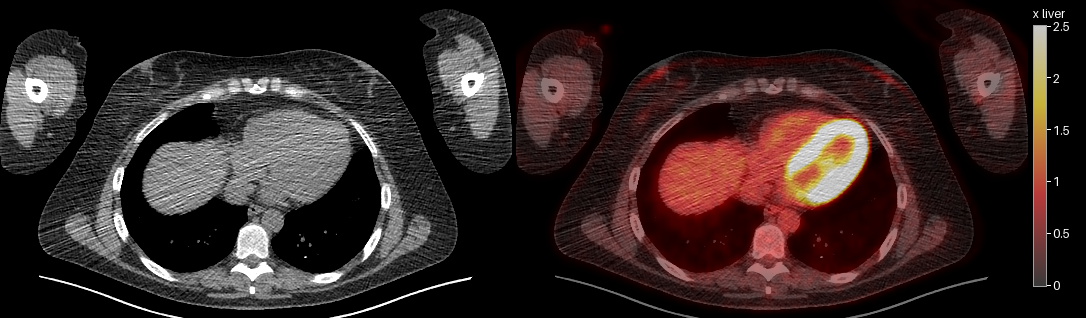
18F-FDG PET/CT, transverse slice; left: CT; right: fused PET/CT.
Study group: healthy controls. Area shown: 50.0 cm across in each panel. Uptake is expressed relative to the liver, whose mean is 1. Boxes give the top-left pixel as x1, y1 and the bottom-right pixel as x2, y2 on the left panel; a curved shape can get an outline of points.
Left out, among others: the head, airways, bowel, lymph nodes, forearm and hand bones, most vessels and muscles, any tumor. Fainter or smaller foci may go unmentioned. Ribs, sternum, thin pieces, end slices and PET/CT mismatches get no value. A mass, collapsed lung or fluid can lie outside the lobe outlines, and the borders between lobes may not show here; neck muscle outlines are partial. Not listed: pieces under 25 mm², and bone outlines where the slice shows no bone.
Lower chest and upper abdomen.
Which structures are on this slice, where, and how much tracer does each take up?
Anatomy and uptake:
- Liver: x1=147 y1=146 x2=221 y2=208; here 1.0 times the whole liver's mean
- Left lower lobe: x1=272 y1=180 x2=380 y2=272; mean uptake 0.3 times the liver's
- Right lower lobe: x1=121 y1=149 x2=246 y2=271; mean uptake 0.3 times the liver's
- Right middle lobe: x1=140 y1=103 x2=218 y2=150; mean uptake 0.1 times the liver's
- Left upper lobe: x1=332 y1=146 x2=377 y2=191
- Myocardium: outline 323,121 334,122 347,133 350,142 347,164 342,174 319,197 310,201 292,200 291,196 310,192 331,174 341,154 340,136 333,129 314,132 293,154 278,161 271,175 269,161 304,128; over 2.5 x liver, where the scale ends
- Left atrium: x1=261 y1=178 x2=288 y2=201
- Right atrium: x1=229 y1=142 x2=263 y2=188; mean uptake 0.9 times the liver's
- Left ventricle: x1=272 y1=130 x2=340 y2=195; mean uptake 1.8 times the liver's
- Right ventricle: x1=243 y1=108 x2=322 y2=164; mean uptake 1.0 times the liver's
- Aorta: x1=262 y1=210 x2=284 y2=232; mean uptake 0.8 times the liver's
- Inferior vena cava: x1=226 y1=180 x2=252 y2=202
- Left deep back muscles: x1=257 y1=275 x2=299 y2=292; mean uptake 0.3 times the liver's
- Right deep back muscles: x1=206 y1=273 x2=247 y2=292; mean uptake 0.3 times the liver's
- Left humerus: x1=461 y1=72 x2=483 y2=96; mean uptake 0.2 times the liver's
- Right humerus: x1=25 y1=78 x2=47 y2=102; mean uptake 0.2 times the liver's
- Sternum: x1=247 y1=83 x2=266 y2=93
- Vertebra: x1=237 y1=225 x2=267 y2=258 and x1=231 y1=265 x2=273 y2=280; mean uptake 0.7 times the liver's
- Right ribs: x1=135 y1=118 x2=163 y2=141 and x1=114 y1=168 x2=122 y2=191 and x1=115 y1=216 x2=128 y2=241 and x1=143 y1=258 x2=177 y2=280
- Left ribs: x1=354 y1=124 x2=376 y2=155 and x1=381 y1=185 x2=390 y2=211 and x1=361 y1=230 x2=379 y2=261 and x1=311 y1=273 x2=339 y2=281